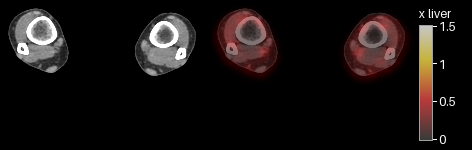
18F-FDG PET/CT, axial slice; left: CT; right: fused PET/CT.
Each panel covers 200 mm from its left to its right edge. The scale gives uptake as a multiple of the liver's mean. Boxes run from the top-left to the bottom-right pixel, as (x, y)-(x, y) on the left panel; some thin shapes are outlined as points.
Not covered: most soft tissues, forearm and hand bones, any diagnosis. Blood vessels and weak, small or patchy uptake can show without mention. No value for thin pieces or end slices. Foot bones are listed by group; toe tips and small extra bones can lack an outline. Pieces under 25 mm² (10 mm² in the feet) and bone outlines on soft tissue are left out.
Lower legs.
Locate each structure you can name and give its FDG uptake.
Structures:
Left fibula: (175, 47)-(185, 59)
Right fibula: (17, 42)-(28, 54)
Left tibia: (149, 21)-(178, 48); about 0.1 x liver
Right tibia: (26, 16)-(56, 45); about 0.1 x liver